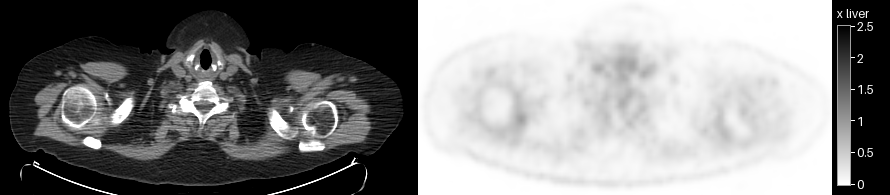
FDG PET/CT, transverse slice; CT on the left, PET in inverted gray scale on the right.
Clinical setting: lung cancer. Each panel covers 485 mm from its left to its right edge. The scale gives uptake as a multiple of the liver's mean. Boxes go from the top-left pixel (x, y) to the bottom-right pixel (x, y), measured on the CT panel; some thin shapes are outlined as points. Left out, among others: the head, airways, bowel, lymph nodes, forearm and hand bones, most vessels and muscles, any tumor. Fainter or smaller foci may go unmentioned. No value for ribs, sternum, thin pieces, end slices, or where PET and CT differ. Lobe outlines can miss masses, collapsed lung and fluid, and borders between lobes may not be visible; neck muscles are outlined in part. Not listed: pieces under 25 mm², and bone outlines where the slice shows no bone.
Lower neck.
| Structure | Location | Uptake |
|---|---|---|
| left paraspinal muscles (part) | (206, 116) to (226, 136) | about 0.4 x liver |
| right paraspinal muscles (part) | (173, 114) to (194, 134) | about 0.5 x liver |
| left clavicle | (272, 112) to (296, 137) | - |
| right clavicle | (104, 99) to (131, 123) | - |
| left humerus | (302, 101) to (337, 138) | about 0.3 x liver |
| right humerus | (62, 86) to (96, 127) | about 0.2 x liver |
| left scapula | (300, 134) to (323, 150) | - |
| right scapula | (84, 136) to (100, 148) and (91, 114) to (104, 124) | - |
| vertebrae (parts of three levels) | (202, 82) to (210, 84) and outline (200, 85) (210, 85) (219, 97) (232, 98) (225, 110) (210, 115) (202, 124) (194, 113) (183, 110) (181, 99) (177, 97) (190, 95) and (172, 105) to (184, 112) | about 0.6 x liver |
| right rib | (169, 105) to (175, 109) | - |